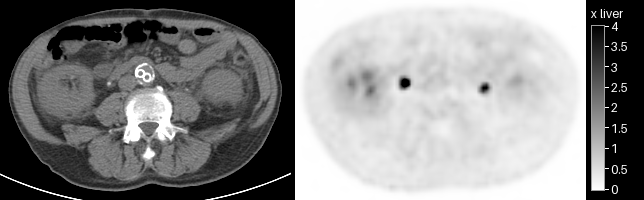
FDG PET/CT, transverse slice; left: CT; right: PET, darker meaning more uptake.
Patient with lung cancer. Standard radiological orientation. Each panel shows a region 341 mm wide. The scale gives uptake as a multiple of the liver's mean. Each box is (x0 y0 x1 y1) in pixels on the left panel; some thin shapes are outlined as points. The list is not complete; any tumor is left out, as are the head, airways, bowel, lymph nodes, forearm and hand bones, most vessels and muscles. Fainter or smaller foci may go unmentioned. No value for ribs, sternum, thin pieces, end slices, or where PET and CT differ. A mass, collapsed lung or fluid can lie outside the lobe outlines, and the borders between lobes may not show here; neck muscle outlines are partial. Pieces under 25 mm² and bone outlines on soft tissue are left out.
Abdominal level.
Anatomy and uptake:
- Left kidney: (203 70 241 100); about 1.0 x liver
- Right kidney: (38 65 93 112); about 1.2 x liver
- Aorta: (135 64 153 83); about 0.8 x liver
- IVC: (118 75 136 89)
- Left paraspinal muscles: (156 138 207 175); about 0.5 x liver
- Right paraspinal muscles: (91 139 142 178); about 0.5 x liver
- Left psoas muscle: (172 92 197 121); about 0.4 x liver
- Right psoas muscle: (97 94 122 124); about 0.5 x liver
- Vertebrae (parts of two levels): (123 94 186 142) and (131 134 139 140) and (158 134 163 140) and (144 152 153 157); about 0.6 x liver
On PET there is increased uptake at (69 74 73 78) and (72 86 78 93), in or next to the right kidney (highest among them: up to 2.5 x liver).
Further areas of uptake in the abdomen or pelvis: (104 77 115 88) and (185 83 194 92); brightest of these: peak above the display maximum of 4 x liver.